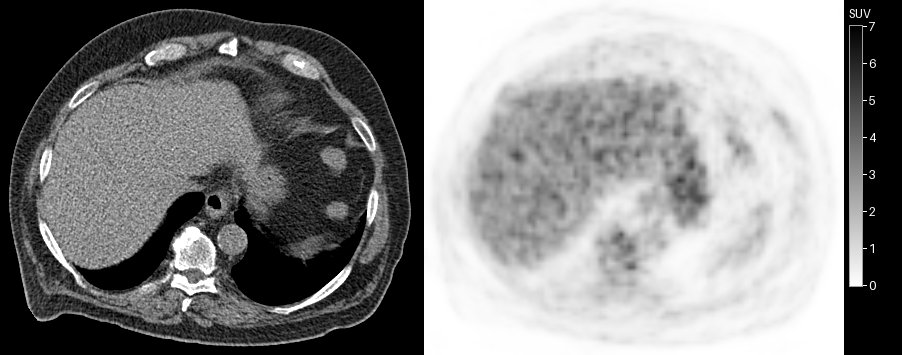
PET/CT with FDG, transverse slice; left: CT; right: PET, darker meaning more uptake.
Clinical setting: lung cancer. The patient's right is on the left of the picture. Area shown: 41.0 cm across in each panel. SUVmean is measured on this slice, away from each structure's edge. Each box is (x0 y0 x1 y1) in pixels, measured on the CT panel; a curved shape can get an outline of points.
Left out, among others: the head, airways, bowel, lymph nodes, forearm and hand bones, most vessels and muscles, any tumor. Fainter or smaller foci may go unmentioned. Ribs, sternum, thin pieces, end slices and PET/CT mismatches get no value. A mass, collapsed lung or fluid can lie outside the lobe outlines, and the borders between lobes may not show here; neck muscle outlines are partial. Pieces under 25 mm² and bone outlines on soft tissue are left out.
Lower chest and upper abdomen.
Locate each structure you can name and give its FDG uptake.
| Structure | Location | Uptake |
|---|---|---|
| liver | (44 80 257 267) | SUVmean 2.9 |
| left lower lobe | (231 207 364 304) | SUVmean 0.4 |
| right lower lobe | outline 190,193 203,194 200,207 174,231 164,257 143,280 120,289 105,289 84,277 79,268 104,270 133,258 161,229 173,205 | SUVmean 0.6 |
| spleen | (301 237 318 252) | - |
| stomach | (247 165 286 213) | SUVmean 3.9 |
| right ventricle | (261 90 289 109) | - |
| aorta | (218 224 247 253) | SUVmean 1.8 |
| inferior vena cava | (179 179 201 190) | - |
| left deep back muscles | (193 296 249 323) | SUVmean 0.8 |
| right deep back muscles | (136 290 181 315) | SUVmean 1.0 |
| sternum | (222 42 235 54) | - |
| vertebrae (parts of two levels) | (175 227 215 273) and (171 278 217 293) and (182 298 190 309) | SUVmean 2.8 |
| right ribs | (70 84 92 107) and (41 150 50 180) and outline 41,222 46,225 64,260 77,274 78,280 84,287 78,283 74,274 54,257 42,235 and (140 284 156 292) | - |
| left ribs | (353 121 375 150) and (367 191 377 224) and outline 348,268 349,272 344,280 320,300 287,313 273,310 303,304 | - |